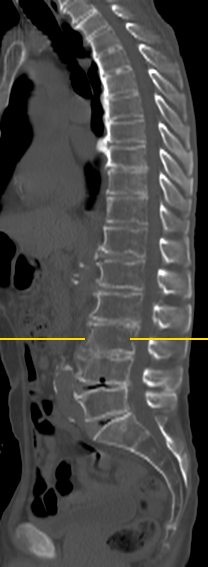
The yellow line on this side view shows where the following axial slice lies.
The line runs through the body of L3.
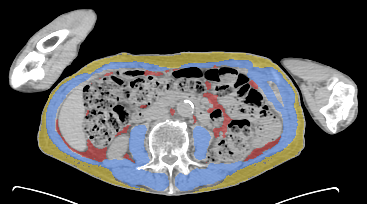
Transverse CT slice, soft-tissue window, with three tissues tinted.
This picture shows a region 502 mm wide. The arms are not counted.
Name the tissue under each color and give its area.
Yellow: subcutaneous fat, 79 cm²
Blue: skeletal muscle, 131 cm²
Red: visceral fat, 25 cm²